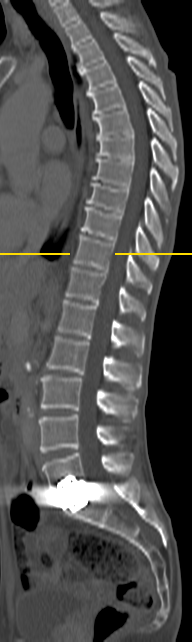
The yellow line on this side view shows where the following axial slice lies.
Level: T11.
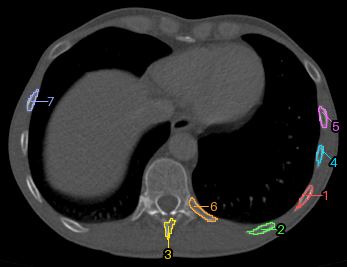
Axial CT, bone window.
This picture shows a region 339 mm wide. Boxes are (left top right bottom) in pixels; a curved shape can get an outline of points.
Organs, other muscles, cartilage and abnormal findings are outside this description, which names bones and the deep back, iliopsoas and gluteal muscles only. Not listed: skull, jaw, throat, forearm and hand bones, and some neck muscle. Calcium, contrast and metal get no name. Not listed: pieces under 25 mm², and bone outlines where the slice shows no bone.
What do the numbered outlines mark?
1: left 9th rib
2: left 10th rib
3: T10 vertebra
4: left 8th rib
5: left 7th rib
6: left 11th rib
7: right 7th rib
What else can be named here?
T11 vertebra: (145 158 195 222)
Left 6th rib: (304 60 318 80)
Right 6th rib: (50 41 71 57)
Right 8th rib: (21 131 27 153)
Right 9th rib: (25 175 40 200)
Right 10th rib: (61 217 86 231)
Right 11th rib: (130 196 145 219)
Left deep back muscles: (173 223 238 247)
Right deep back muscles: (102 223 163 245)